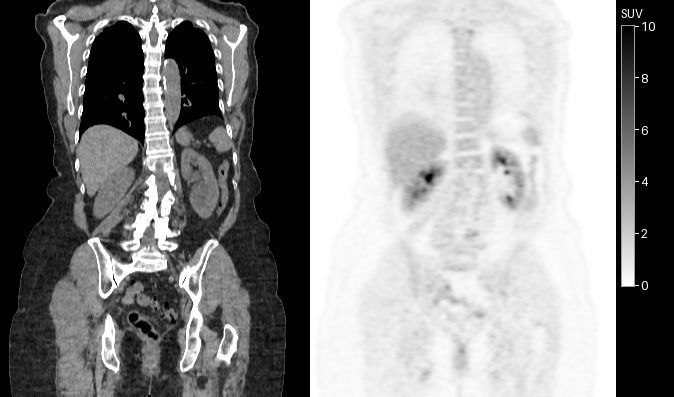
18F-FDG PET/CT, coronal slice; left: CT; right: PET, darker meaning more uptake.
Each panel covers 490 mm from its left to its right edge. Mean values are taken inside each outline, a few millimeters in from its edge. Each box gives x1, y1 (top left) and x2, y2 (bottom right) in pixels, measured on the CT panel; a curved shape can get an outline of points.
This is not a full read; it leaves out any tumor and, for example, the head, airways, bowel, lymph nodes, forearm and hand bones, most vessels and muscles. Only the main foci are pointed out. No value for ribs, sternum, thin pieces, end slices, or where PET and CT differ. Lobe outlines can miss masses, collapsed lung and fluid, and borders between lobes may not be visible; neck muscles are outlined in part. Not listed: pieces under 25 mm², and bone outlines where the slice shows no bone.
The plane lies in the back part of the trunk.
Left kidney, x1=180 y1=148 x2=218 y2=217, SUVmean 3.0. Right kidney x1=93 y1=169 x2=134 y2=217: SUVmean 4.4. Liver x1=77 y1=125 x2=137 y2=196: SUVmean 2.6. The left lower lobe is at x1=165 y1=46 x2=221 y2=133, SUVmean 0.7. Right lower lobe, x1=79 y1=58 x2=143 y2=143, SUVmean 0.9. The left upper lobe is at x1=165 y1=21 x2=210 y2=52, SUVmean 0.5. The right upper lobe is at x1=86 y1=21 x2=142 y2=78, SUVmean 0.5. Spleen, x1=208 y1=126 x2=230 y2=150 and x1=175 y1=126 x2=190 y2=145, SUVmean 1.8. Aorta, x1=163 y1=58 x2=179 y2=122, SUVmean 1.8. Left deep back muscles x1=158 y1=0 x2=173 y2=18: SUVmean 1.2. Right deep back muscles, x1=133 y1=0 x2=150 y2=20, SUVmean 1.0. Left gluteus maximus, x1=237 y1=304 x2=247 y2=335, SUVmean 1.0. The right gluteus maximus is at x1=51 y1=279 x2=89 y2=396, SUVmean 0.8. Left gluteus medius, x1=204 y1=246 x2=244 y2=324, SUVmean 0.9. Right gluteus medius, x1=70 y1=242 x2=95 y2=303, SUVmean 0.9. Left iliacus at x1=190 y1=249 x2=200 y2=262. The left psoas is at x1=178 y1=183 x2=180 y2=190. Left ilium and ischium outline 210,239 217,241 217,245 212,249 201,272 200,299 196,306 202,320 198,332 198,352 192,366 182,371 179,365 185,352 186,330 191,309 193,308 193,300 182,285 188,267 190,269 199,262 202,251: SUVmean 1.3. The right ilium is at x1=88 y1=237 x2=115 y2=298, SUVmean 1.6. Right hip bone, x1=101 y1=314 x2=118 y2=371, SUVmean 1.1. Sacrum x1=112 y1=256 x2=165 y2=284 and x1=179 y1=274 x2=182 y2=282: SUVmean 1.6. Left femur, x1=216 y1=325 x2=236 y2=363, SUVmean 0.5. Left scapula at outline 241,25 245,26 245,31 232,53 233,82 230,101 227,104 232,85 232,49 226,43 224,37 232,44 235,42 240,34. Right scapula outline 57,16 64,16 64,29 71,35 77,35 68,53 71,74 70,97 73,113 69,113 67,101 70,83 67,57 68,44 59,28 54,24 54,19: SUVmean 1.0. Vertebrae (parts of 18 levels) x1=150 y1=0 x2=154 y2=1 and x1=152 y1=5 x2=156 y2=13 and x1=150 y1=14 x2=157 y2=22 and x1=135 y1=18 x2=151 y2=31 and x1=155 y1=19 x2=170 y2=31 and x1=144 y1=32 x2=161 y2=50 and x1=144 y1=49 x2=161 y2=64 and x1=143 y1=63 x2=159 y2=76 and x1=143 y1=77 x2=159 y2=90 and x1=143 y1=91 x2=161 y2=104 and x1=144 y1=105 x2=163 y2=118 and x1=145 y1=119 x2=167 y2=136 and x1=146 y1=137 x2=170 y2=154 and x1=146 y1=155 x2=172 y2=171 and x1=168 y1=172 x2=173 y2=185 and x1=146 y1=176 x2=154 y2=185 and x1=144 y1=184 x2=156 y2=213 and x1=161 y1=191 x2=173 y2=215 and x1=140 y1=199 x2=146 y2=210 and outline 167,204 169,206 169,212 166,214 167,219 163,221 159,229 155,226 155,221 152,217 147,224 141,226 141,214 149,214 154,209 157,217 163,218 and outline 137,214 139,214 140,226 143,227 145,225 141,233 137,233 136,227 133,227 132,229 124,227 124,225 132,225 and x1=154 y1=220 x2=179 y2=236 and x1=123 y1=232 x2=140 y2=250 and x1=157 y1=234 x2=175 y2=250 and x1=137 y1=246 x2=160 y2=255: SUVmean 1.9. The right ribs are at x1=121 y1=16 x2=134 y2=22 and x1=94 y1=21 x2=104 y2=31 and x1=139 y1=30 x2=143 y2=39 and x1=86 y1=35 x2=93 y2=45 and x1=142 y1=44 x2=144 y2=50 and x1=83 y1=51 x2=88 y2=60 and x1=80 y1=67 x2=86 y2=78 and x1=79 y1=86 x2=83 y2=96 and x1=78 y1=105 x2=81 y2=118 and x1=75 y1=132 x2=78 y2=143 and x1=75 y1=160 x2=78 y2=171 and x1=80 y1=184 x2=83 y2=192. The left ribs are at x1=171 y1=19 x2=181 y2=25 and x1=197 y1=21 x2=208 y2=29 and x1=162 y1=30 x2=167 y2=39 and x1=209 y1=35 x2=216 y2=45 and x1=162 y1=46 x2=163 y2=50 and x1=215 y1=51 x2=220 y2=59 and x1=216 y1=65 x2=221 y2=73 and x1=218 y1=81 x2=222 y2=90 and x1=219 y1=100 x2=223 y2=113 and x1=227 y1=126 x2=231 y2=138 and x1=233 y1=153 x2=236 y2=164 and x1=232 y1=181 x2=236 y2=187.
Increased uptake in or close to the left kidney lies at x1=183 y1=153 x2=204 y2=166, x1=194 y1=170 x2=200 y2=173 and x1=196 y1=195 x2=203 y2=205; highest among them: peak SUV 8.1 in this picture. On PET there is increased uptake at x1=98 y1=165 x2=130 y2=199, in or next to the right kidney (peak above SUV 10, the top of the scale).